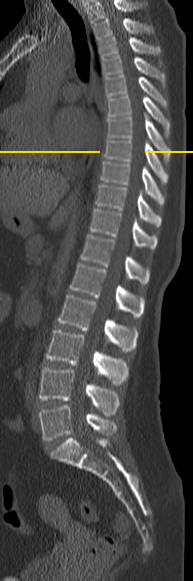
The yellow line on this side view shows where the following axial slice lies.
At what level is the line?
The slice is at T8.
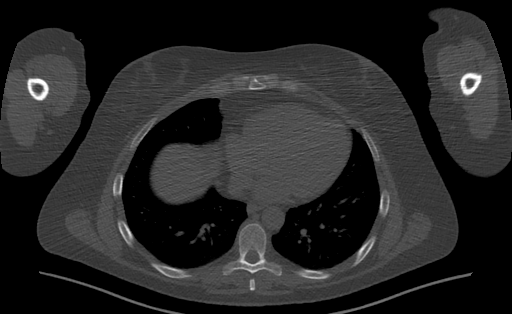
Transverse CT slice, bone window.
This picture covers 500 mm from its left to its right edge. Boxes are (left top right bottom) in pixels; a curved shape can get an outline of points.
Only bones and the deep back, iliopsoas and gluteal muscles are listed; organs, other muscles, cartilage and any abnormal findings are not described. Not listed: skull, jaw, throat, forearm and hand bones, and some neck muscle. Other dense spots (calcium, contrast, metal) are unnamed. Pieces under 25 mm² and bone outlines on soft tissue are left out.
Anatomy:
Part of T7: (251 278 254 290)
T8 vertebra: (223 223 280 274)
Left 5th rib: (363 129 379 160)
Left 6th rib: (380 191 388 217)
Left 7th rib: (351 237 374 267)
Left 8th rib: (295 269 328 279)
Right 5th rib: (131 120 154 150)
Right 6th rib: (114 175 122 196)
Right 7th rib: (118 221 133 247)
Right 8th rib: (152 265 191 277)
Sternum: (246 76 270 89)
Left humerus: (459 71 481 96)
Right humerus: (27 77 49 101)
Left deep back muscles: (257 272 296 290)
Right deep back muscles: (206 271 248 288)